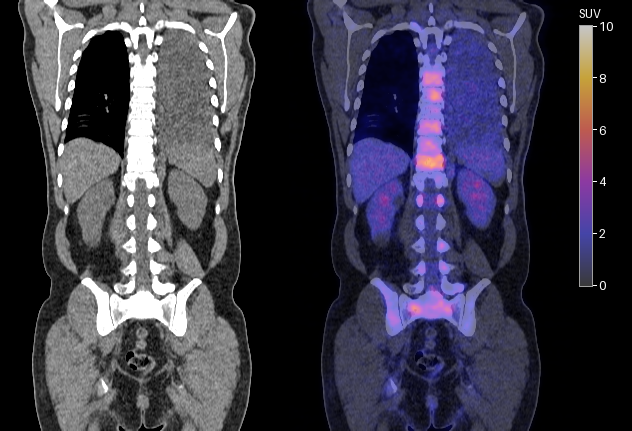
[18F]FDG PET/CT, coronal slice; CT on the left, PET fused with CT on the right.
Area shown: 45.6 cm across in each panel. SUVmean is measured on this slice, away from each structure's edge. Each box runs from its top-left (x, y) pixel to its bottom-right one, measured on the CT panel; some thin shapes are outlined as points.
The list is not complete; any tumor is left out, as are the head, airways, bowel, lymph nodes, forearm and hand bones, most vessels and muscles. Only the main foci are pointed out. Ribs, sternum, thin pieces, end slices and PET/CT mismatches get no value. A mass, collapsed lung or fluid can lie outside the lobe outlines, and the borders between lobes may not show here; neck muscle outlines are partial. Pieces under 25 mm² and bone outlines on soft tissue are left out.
The plane lies in the back part of the trunk.
Left kidney, (167, 169) to (207, 228), SUVmean about 2.5. Right kidney (76, 178) to (114, 244): SUVmean about 2.4. The liver is at (60, 139) to (119, 201), SUVmean about 2.2. Right lower lobe (65, 52) to (129, 155): SUVmean about 0.7. The right upper lobe is at (78, 30) to (125, 68), SUVmean about 0.7. The spleen is at (167, 141) to (216, 186), SUVmean about 2.1. The left deep back muscles are at (145, 0) to (164, 25), SUVmean about 1.0. The right deep back muscles are at (118, 2) to (138, 27), SUVmean about 0.8. Left gluteus maximus (175, 320) to (236, 430): SUVmean about 0.5. Right gluteus maximus (47, 320) to (92, 430): SUVmean about 0.5. The left gluteus medius is at (187, 285) to (213, 342), SUVmean about 0.4. Right gluteus medius (67, 283) to (95, 334): SUVmean about 0.4. Left psoas: (159, 202) to (166, 220). Right psoas at (115, 197) to (123, 241). Right iliacus at (97, 283) to (103, 288). Left ilium, outline (195, 277) (200, 279) (201, 282) (192, 290) (185, 302) (185, 331) (183, 334) (176, 334) (171, 331) (176, 314) (176, 296), SUVmean about 1.6. Right ilium, outline (84, 277) (88, 277) (107, 296) (107, 308) (112, 329) (105, 334) (99, 333) (97, 329) (98, 304) (91, 290) (81, 282), SUVmean about 2.5. Right ischium at (101, 379) to (106, 393). Sacrum (109, 294) to (175, 329): SUVmean about 3.1. The left scapula is at outline (232, 13) (235, 13) (235, 20) (233, 21) (231, 27) (224, 34) (223, 37) (223, 44) (226, 58) (226, 70) (225, 71) (225, 104) (224, 105) (224, 110) (222, 111) (221, 107) (224, 96) (223, 84) (224, 83) (224, 75) (225, 74) (225, 56) (223, 53) (222, 43) (220, 39) (216, 35) (211, 35) (210, 33) (206, 33) (206, 30) (209, 30) (210, 32) (213, 32) (214, 34) (218, 34) (225, 27) (226, 22), SUVmean about 1.1. Right scapula, outline (43, 0) (56, 0) (55, 10) (62, 20) (67, 24) (80, 24) (80, 27) (71, 27) (61, 34) (59, 43) (59, 76) (57, 82) (57, 95) (59, 99) (58, 110) (56, 110) (55, 94) (58, 74) (57, 54) (59, 44) (59, 30) (54, 18) (54, 9) (51, 6) (47, 5), SUVmean about 0.8. Vertebrae (parts of 17 levels) (140, 4) to (142, 12) and (138, 17) to (145, 25) and (121, 21) to (161, 36) and (146, 36) to (152, 48) and (131, 37) to (136, 48) and (133, 54) to (152, 70) and (132, 71) to (152, 85) and (131, 88) to (152, 102) and (131, 103) to (152, 117) and (128, 120) to (152, 134) and (128, 137) to (152, 153) and (127, 154) to (153, 170) and (124, 172) to (155, 190) and (128, 195) to (132, 205) and (148, 195) to (154, 205) and (127, 216) to (133, 228) and (148, 216) to (155, 228) and (123, 238) to (133, 250) and (148, 238) to (158, 250) and (150, 260) to (163, 273) and (122, 262) to (134, 274) and (114, 281) to (132, 293) and (152, 283) to (173, 293) and (131, 290) to (153, 297): SUVmean about 3.3 away from the focus. Right ribs: (104, 22) to (120, 29) and (82, 30) to (93, 42) and (124, 37) to (130, 46) and (73, 51) to (79, 61) and (128, 52) to (133, 63) and (70, 66) to (75, 74) and (130, 67) to (132, 78) and (68, 81) to (73, 91) and (131, 82) to (132, 91) and (65, 99) to (70, 110) and (61, 120) to (66, 130) and (57, 144) to (61, 155) and (57, 174) to (60, 186) and (64, 206) to (66, 213). Left ribs: (165, 21) to (194, 33) and (154, 36) to (161, 44) and (200, 43) to (207, 51) and (152, 51) to (156, 61) and (207, 60) to (211, 68) and (154, 67) to (155, 74) and (210, 79) to (215, 87) and (212, 96) to (217, 106) and (214, 116) to (217, 126) and (215, 139) to (219, 151) and (218, 169) to (222, 181) and (154, 180) to (158, 186) and (216, 206) to (218, 213).
On PET there is increased uptake at (186, 182) to (189, 186), in or next to the left kidney (peak SUV 4.5 in this picture). Increased uptake in or close to the right kidney lies at (93, 197) to (97, 200); peak SUV 4.3 in this picture.
A focus of increased uptake lies in the spine, at (126, 154) to (155, 170); peak SUV 6.9 in this picture.